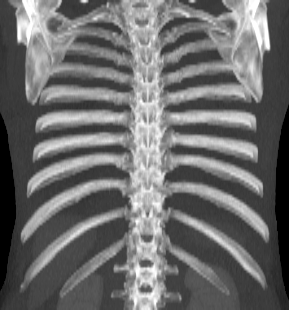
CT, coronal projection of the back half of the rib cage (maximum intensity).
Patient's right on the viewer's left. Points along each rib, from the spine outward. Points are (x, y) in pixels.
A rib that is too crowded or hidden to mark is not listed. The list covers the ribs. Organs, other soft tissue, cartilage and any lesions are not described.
Right 1st rib: (110, 9) (90, 13)
Right 2nd rib: (112, 20)
Right 3rd rib: (114, 37) (92, 31)
Right 4th rib: (116, 57) (95, 50) (74, 48)
Right 5th rib: (117, 75) (96, 71) (76, 69)
Right 6th rib: (117, 97) (97, 93) (76, 93)
Right 7th rib: (117, 118) (97, 117) (76, 118)
Right 8th rib: (117, 138) (96, 140) (76, 141)
Right 9th rib: (117, 159) (96, 159) (75, 165)
Right 10th rib: (117, 183) (96, 185) (75, 193)
Right 11th rib: (117, 212) (96, 220) (76, 231)
Right 12th rib: (117, 246) (95, 262) (74, 278)
Left 1st rib: (168, 7)
Left 2nd rib: (169, 16) (211, 18)
Left 3rd rib: (172, 35) (192, 26)
Left 4th rib: (175, 55) (194, 46) (214, 47)
Left 5th rib: (176, 75) (197, 69) (217, 67)
Left 6th rib: (176, 97) (197, 92) (217, 92)
Left 7th rib: (176, 118) (197, 117) (217, 117)
Left 8th rib: (176, 138) (196, 140) (217, 144)
Left 9th rib: (175, 159) (196, 160) (217, 168)
Left 10th rib: (175, 186) (196, 188) (217, 196)
Left 11th rib: (176, 215) (196, 223) (217, 235)
Left 12th rib: (175, 250) (195, 263) (216, 280)